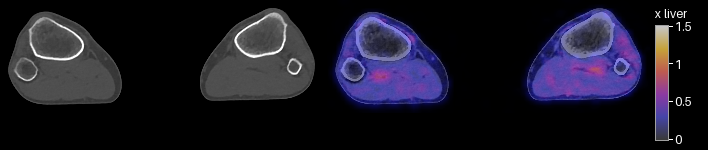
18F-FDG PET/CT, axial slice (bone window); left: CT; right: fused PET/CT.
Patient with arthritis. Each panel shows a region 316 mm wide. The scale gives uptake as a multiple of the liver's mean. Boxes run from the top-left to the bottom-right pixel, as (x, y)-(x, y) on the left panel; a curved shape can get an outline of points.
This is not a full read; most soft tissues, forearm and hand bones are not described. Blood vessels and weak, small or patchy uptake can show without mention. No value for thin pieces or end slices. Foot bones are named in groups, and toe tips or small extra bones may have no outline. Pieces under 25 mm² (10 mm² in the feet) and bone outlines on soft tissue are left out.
Lower legs.
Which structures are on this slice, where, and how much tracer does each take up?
| Structure | Location | Uptake |
|---|---|---|
| left fibula | (287, 58)-(301, 73) | - |
| right fibula | (15, 58)-(37, 80) | mean uptake 0.1 times the liver's |
| left tibia | (235, 11)-(286, 58) | mean uptake 0.1 times the liver's |
| right tibia | (29, 16)-(83, 61) | mean uptake 0.1 times the liver's |